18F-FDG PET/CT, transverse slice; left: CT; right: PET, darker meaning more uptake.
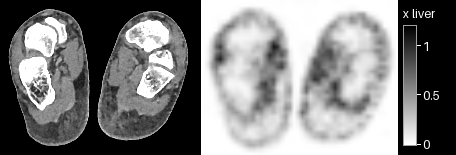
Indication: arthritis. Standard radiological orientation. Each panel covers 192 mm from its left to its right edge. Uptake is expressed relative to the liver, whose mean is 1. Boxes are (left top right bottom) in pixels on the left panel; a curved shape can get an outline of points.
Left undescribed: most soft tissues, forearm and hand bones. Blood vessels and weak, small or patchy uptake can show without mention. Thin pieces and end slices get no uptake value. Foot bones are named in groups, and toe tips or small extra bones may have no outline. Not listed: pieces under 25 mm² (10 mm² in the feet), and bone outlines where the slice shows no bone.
The slice passes through the ankles or feet.
| Structure | Location | Uptake |
|---|---|---|
| left tarsal bones | (126 20 174 99) | mean uptake 0.1 times the liver's |
| right tarsal bones | (19 17 67 110) | mean uptake 0.1 times the liver's |
A focus of increased uptake lies in the right ankle or foot, next to the right tarsal bones, at (15 53 21 61); peak uptake 1.0 times the liver's mean. There is a focus of increased uptake in the left ankle or foot, next to the left tarsal bones (peak uptake 1.0 times the liver's mean), at (131 82 136 91). Blood vessels and other physiologic uptake can look like this, as can disease.